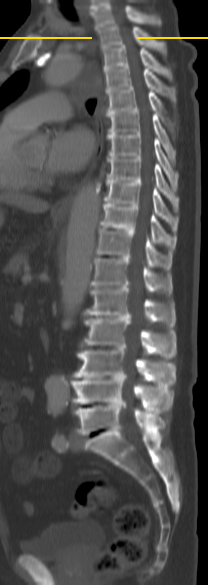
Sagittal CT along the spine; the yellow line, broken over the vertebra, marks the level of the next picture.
Level: T2.
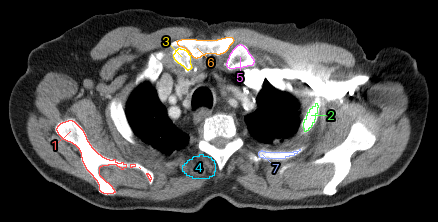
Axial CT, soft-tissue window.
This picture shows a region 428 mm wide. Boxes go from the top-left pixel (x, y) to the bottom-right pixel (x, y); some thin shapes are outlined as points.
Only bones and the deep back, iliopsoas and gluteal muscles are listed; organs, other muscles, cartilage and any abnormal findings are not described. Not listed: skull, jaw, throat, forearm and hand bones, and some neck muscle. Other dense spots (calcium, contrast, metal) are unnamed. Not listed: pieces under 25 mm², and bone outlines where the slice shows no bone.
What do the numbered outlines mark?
1: right scapula
2: left 2nd rib
3: right clavicle
4: right deep back muscles
5: left clavicle
6: sternum
7: left 3rd rib
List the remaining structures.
T2 vertebra: (204, 114) to (235, 139) and (199, 142) to (240, 167)
Left 1st rib: (264, 76) to (291, 91)
Right 1st rib: (138, 52) to (161, 81)
Right 2nd rib: (112, 103) to (132, 142)
Left scapula: outline (359, 122) (372, 131) (375, 139) (369, 147) (352, 153) (347, 173) (335, 186) (334, 192) (327, 194) (323, 190) (332, 178) (334, 168) (330, 163) (316, 165) (315, 160) (322, 159) (342, 144)
Left deep back muscles: (227, 154) to (257, 178)